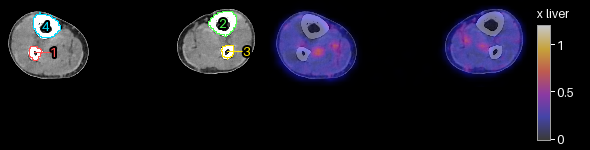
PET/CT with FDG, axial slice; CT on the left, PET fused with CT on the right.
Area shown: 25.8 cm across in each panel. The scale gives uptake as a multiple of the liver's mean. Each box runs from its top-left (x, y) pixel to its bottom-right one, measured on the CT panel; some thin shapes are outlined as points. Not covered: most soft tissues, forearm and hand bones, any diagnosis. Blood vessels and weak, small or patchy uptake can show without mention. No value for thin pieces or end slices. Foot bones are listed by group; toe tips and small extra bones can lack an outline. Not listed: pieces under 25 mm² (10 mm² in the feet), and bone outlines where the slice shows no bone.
Lower legs.
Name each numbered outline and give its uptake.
1: right fibula
2: left tibia, mean uptake 0.1 times the liver's
3: left fibula
4: right tibia, mean uptake 0.1 times the liver's